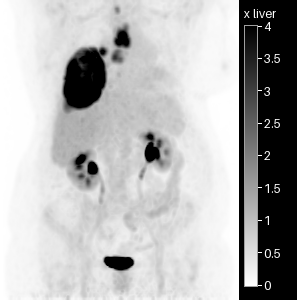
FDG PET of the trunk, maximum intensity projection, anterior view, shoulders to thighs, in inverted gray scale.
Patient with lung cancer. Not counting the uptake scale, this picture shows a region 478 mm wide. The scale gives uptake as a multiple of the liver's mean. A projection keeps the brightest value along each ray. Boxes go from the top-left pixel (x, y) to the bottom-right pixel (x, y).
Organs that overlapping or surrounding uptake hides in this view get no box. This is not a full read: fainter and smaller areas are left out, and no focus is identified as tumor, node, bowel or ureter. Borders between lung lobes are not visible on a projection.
From top to bottom:
Liver: (50, 85) to (161, 170); projected value about 1.1 x the liver's mean
Spleen: (132, 92) to (185, 138); projected value about 0.8 x the liver's mean
Left kidney: (134, 124) to (175, 173); peak over 4 x liver, where the scale ends
Right kidney: (63, 143) to (102, 190); peak over 4 x liver, where the scale ends
Urinary bladder: (100, 254) to (134, 273); peak over 4 x liver, where the scale ends
Increased uptake in the chest, right of the midline covers (61, 47) to (107, 113) (peak over 4 x liver, where the scale ends). Focal uptake in the chest, left of the midline, at (111, 22) to (131, 49): peak over 4 x liver, where the scale ends. Focal uptake in the chest, near the midline, at (109, 48) to (124, 65): peak uptake 3.2 times the liver's mean. Focal uptake in the lower neck or upper chest, near the midline, at (113, 7) to (120, 15): peak uptake 2.1 times the liver's mean.